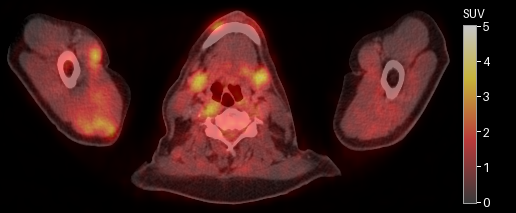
FDG PET/CT, axial slice; fused image.
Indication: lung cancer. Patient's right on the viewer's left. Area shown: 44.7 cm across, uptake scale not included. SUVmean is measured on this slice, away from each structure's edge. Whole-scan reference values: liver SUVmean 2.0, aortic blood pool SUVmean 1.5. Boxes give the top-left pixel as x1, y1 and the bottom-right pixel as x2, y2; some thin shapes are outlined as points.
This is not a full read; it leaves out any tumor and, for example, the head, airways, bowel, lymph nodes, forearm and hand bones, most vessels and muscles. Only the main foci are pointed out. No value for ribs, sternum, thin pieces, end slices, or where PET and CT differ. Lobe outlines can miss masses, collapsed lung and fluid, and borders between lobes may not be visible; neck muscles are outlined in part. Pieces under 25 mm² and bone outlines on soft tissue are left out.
Level of the middle cervical spine.
Left humerus x1=381 y1=59 x2=403 y2=99: SUVmean 0.6. Right humerus x1=58 y1=50 x2=79 y2=88: SUVmean 1.4. The cervical vertebrae (parts of two levels) are at x1=217 y1=109 x2=248 y2=128 and x1=255 y1=118 x2=262 y2=123 and x1=204 y1=120 x2=219 y2=131 and x1=247 y1=121 x2=256 y2=129 and x1=206 y1=127 x2=256 y2=154, SUVmean 1.8.
A focus of increased uptake lies at the level of the middle of the neck, left of the midline, in front of the spine, at x1=253 y1=71 x2=266 y2=84; peak SUV 3.9 in this picture. A focus of increased uptake lies at the level of the middle of the neck, right of the midline, in front of the spine, at x1=193 y1=75 x2=204 y2=87; peak SUV 3.6 in this picture. Focal uptake in the right arm or shoulder, at x1=92 y1=51 x2=97 y2=61: peak SUV 3.4 in this picture. There is a focus of increased uptake at the level of the middle of the neck, right of the midline, beside the spine (peak SUV 3.3 in this picture), at x1=205 y1=104 x2=216 y2=115. A focus of increased uptake lies in the right arm or shoulder, at x1=95 y1=120 x2=105 y2=125; peak SUV 3.1 in this picture. Focal uptake in the right arm or shoulder, at x1=108 y1=126 x2=112 y2=133: peak SUV 3.0 in this picture.